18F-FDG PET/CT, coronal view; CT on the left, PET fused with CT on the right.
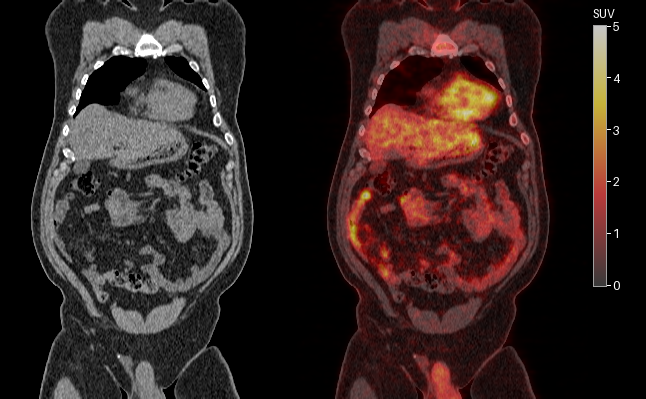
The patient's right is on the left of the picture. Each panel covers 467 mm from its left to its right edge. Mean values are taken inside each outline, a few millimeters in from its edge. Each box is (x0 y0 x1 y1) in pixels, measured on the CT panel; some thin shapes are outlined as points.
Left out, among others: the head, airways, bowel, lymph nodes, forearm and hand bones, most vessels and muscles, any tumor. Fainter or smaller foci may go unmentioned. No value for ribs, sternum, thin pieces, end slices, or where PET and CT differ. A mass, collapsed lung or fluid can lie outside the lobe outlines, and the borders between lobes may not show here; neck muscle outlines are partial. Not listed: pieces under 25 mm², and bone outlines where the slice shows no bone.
The plane lies in the front part of the trunk.
Gallbladder, (73 159 89 173), SUVmean 1.1, below the liver. The liver is at (68 103 182 160), SUVmean 2.2. Right middle lobe, (74 81 128 115), SUVmean 0.5, well below the liver. Left upper lobe outline 169,56 184,58 187,65 198,75 204,89 174,72 165,61 165,58: SUVmean 0.2, well below the liver. Right upper lobe (88 56 144 81): SUVmean 0.4, well below the liver. Stomach (110 139 187 168): SUVmean 1.7; in or next to it: peak SUV 4.3 in this picture. The right ventricle is at (139 79 193 121) and (136 88 138 91), SUVmean 3.0, above the liver. The sternum is at (135 34 162 57). Right ribs: (112 47 118 53) and (94 62 102 68) and (82 75 87 83) and (76 90 79 98) and (69 107 74 115) and (63 126 67 134) and (63 148 69 156). The left ribs are at (190 62 198 70) and (202 79 208 89) and (210 96 215 106) and (214 114 220 126) and (225 133 231 143).
There is increased uptake outside the named organs at (67 193 72 198) (peak SUV 4.7 in this picture).